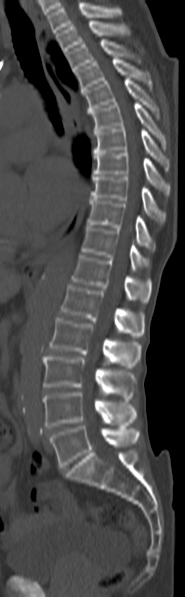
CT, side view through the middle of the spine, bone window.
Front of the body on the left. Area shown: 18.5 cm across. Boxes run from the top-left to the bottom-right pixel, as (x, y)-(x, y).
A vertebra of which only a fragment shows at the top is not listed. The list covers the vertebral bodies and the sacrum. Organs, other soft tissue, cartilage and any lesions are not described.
C7 at (41, 0)-(56, 10) (only partly shown). The T1 vertebra is at (48, 11)-(68, 29). T2 at (57, 29)-(79, 48). The T3 vertebra is at (67, 48)-(91, 68). T4: (76, 65)-(102, 87). The T5 vertebra is at (86, 84)-(112, 107). The T6 vertebra is at (93, 107)-(121, 128). T7: (96, 129)-(125, 152). T8: (96, 153)-(127, 173). The T9 vertebra is at (95, 177)-(127, 199). The T10 vertebra is at (89, 201)-(124, 226). T11 at (83, 228)-(116, 254). The T12 vertebra is at (73, 256)-(111, 285). L1: (62, 288)-(102, 317). The L2 vertebra is at (51, 319)-(92, 350). L3: (44, 357)-(83, 386). The L4 vertebra is at (45, 393)-(82, 425). The L5 vertebra is at (51, 426)-(89, 464). Sacrum and coccyx at (65, 450)-(161, 587).